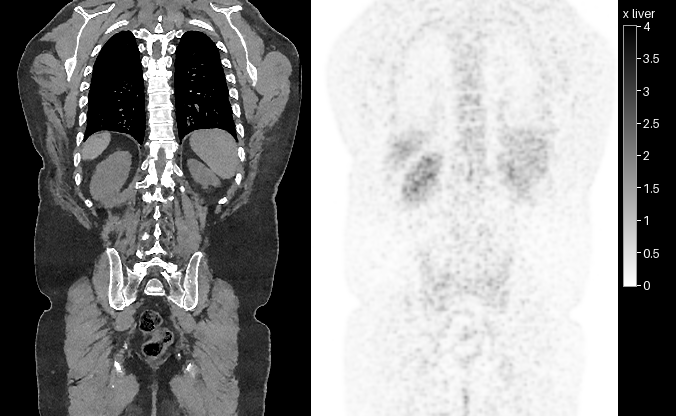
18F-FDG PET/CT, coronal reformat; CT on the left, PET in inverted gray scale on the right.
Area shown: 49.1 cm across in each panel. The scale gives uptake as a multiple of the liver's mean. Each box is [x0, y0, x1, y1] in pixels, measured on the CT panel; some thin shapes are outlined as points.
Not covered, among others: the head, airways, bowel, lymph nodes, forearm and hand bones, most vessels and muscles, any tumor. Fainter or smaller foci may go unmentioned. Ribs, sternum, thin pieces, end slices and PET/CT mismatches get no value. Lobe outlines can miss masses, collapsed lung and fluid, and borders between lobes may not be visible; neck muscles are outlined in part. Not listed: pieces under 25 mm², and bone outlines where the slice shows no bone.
The plane lies in the back part of the trunk.
| Structure | Location | Uptake |
|---|---|---|
| left kidney | [187, 159, 218, 186] | about 1.1 x liver |
| right kidney | [90, 150, 130, 199] | about 1.2 x liver |
| liver | [82, 131, 109, 158] | here 0.9 times the whole liver's mean |
| lower lobe of the left lung | [175, 31, 235, 139] | about 0.2 x liver |
| lower lobe of the right lung | [84, 61, 144, 143] | about 0.2 x liver |
| upper lobe of the left lung | outline 189,30 202,31 203,34 207,35 214,42 218,50 220,63 203,41 197,35 190,33 | - |
| upper lobe of the right lung | [91, 30, 139, 83] | about 0.2 x liver |
| spleen | [189, 129, 237, 176] | about 0.8 x liver |
| left paraspinal muscles | [162, 191, 199, 258] and [162, 4, 180, 30] | about 0.3 x liver |
| right paraspinal muscles | [117, 201, 151, 261] and [138, 4, 156, 31] | about 0.3 x liver |
| left gluteus maximus | [174, 279, 238, 415] | about 0.2 x liver |
| right gluteus maximus | [65, 277, 135, 415] | about 0.2 x liver |
| left gluteus medius | [199, 259, 213, 300] | about 0.2 x liver |
| right gluteus medius | [92, 252, 109, 298] | about 0.2 x liver |
| left iliac bone | [183, 251, 201, 310] | about 0.6 x liver |
| left ischium | [186, 364, 191, 370] | - |
| right iliac bone | [106, 249, 124, 310] | about 0.5 x liver |
| right ischium | [114, 362, 120, 373] | - |
| sacrum | [122, 267, 145, 305] and [161, 270, 184, 306] and [143, 279, 163, 295] | about 0.6 x liver |
| left scapula | outline 212,5 217,7 239,6 239,8 230,12 228,18 230,19 230,23 240,32 244,40 244,45 246,46 246,54 243,42 237,31 229,23 227,16 223,11 213,8 and [247, 56, 256, 84] | about 0.5 x liver |
| right scapula | outline 77,5 80,5 81,8 86,12 97,13 90,16 81,27 76,47 75,64 68,79 67,72 65,71 65,61 74,54 77,43 77,36 82,24 84,23 84,16 75,8 and [99, 6, 111, 11] | about 0.4 x liver |
| vertebrae (parts of 16 levels) | [158, 16, 161, 20] and [154, 24, 161, 31] and [140, 29, 175, 43] and [146, 42, 151, 54] and [158, 42, 166, 60] and [146, 61, 166, 76] and [148, 77, 169, 91] and [148, 92, 172, 108] and [148, 107, 172, 123] and [148, 124, 174, 139] and [150, 141, 174, 158] and [148, 160, 157, 184] and [161, 161, 172, 186] and [135, 176, 149, 188] and [168, 177, 174, 190] and [180, 186, 183, 190] and [148, 187, 164, 201] and [142, 192, 147, 201] and [169, 196, 172, 200] and [153, 206, 159, 220] and [154, 225, 160, 239] and [143, 234, 147, 239] and [146, 241, 164, 254] and [136, 251, 139, 256] and [139, 252, 141, 258] and [137, 257, 174, 270] | about 0.7 x liver |
| right ribs | [106, 20, 127, 31] and [132, 29, 139, 35] and [138, 42, 144, 49] and [92, 45, 100, 55] and [142, 55, 147, 65] and [84, 66, 91, 75] and [143, 72, 146, 79] and [80, 81, 87, 90] and [80, 96, 86, 108] and [79, 112, 86, 125] and [77, 131, 81, 145] and [74, 154, 79, 165] and [142, 159, 146, 169] and [75, 174, 79, 184] and [85, 200, 91, 205] | - |
| left ribs | [190, 20, 210, 29] and [175, 29, 181, 35] and [216, 41, 225, 50] and [168, 44, 175, 51] and [166, 55, 172, 65] and [222, 59, 230, 66] and [168, 69, 171, 78] and [226, 74, 234, 83] and [229, 89, 236, 99] and [232, 104, 239, 116] and [236, 124, 243, 136] and [239, 147, 243, 160] and [175, 164, 181, 175] and [236, 174, 241, 183] and [219, 197, 225, 203] | - |
On PET there is increased uptake at [116, 174, 120, 176], in or next to the right kidney (up to 2.3 x liver).